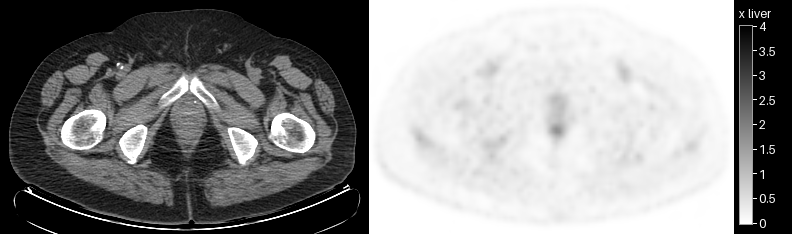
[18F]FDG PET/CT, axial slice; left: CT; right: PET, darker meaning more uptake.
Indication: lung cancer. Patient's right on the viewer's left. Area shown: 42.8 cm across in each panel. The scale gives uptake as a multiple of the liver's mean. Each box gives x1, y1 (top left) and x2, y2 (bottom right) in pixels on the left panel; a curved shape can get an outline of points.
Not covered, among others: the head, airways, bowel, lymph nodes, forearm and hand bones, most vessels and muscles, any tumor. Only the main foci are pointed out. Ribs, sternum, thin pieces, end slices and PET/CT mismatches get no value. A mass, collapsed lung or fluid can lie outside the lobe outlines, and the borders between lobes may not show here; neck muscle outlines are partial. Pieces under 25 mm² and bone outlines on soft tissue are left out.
Pelvic level.
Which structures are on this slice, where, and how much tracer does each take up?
On this slice:
Left gluteus maximus: x1=206 y1=159 x2=319 y2=204; mean uptake 0.3 times the liver's
Right gluteus maximus: x1=55 y1=152 x2=169 y2=202; mean uptake 0.3 times the liver's
Left iliopsoas: x1=273 y1=92 x2=285 y2=112
Right iliopsoas: x1=89 y1=84 x2=106 y2=108; mean uptake 0.4 times the liver's
Left ischium: x1=228 y1=127 x2=256 y2=163; mean uptake 0.3 times the liver's
Left pubic bone: x1=190 y1=77 x2=217 y2=109; mean uptake 0.3 times the liver's
Right ischium: x1=119 y1=125 x2=146 y2=163; mean uptake 0.6 times the liver's
Right pubic bone: x1=161 y1=76 x2=187 y2=105; mean uptake 0.4 times the liver's
Left femur: x1=271 y1=113 x2=315 y2=152; mean uptake 0.2 times the liver's
Right femur: x1=60 y1=109 x2=105 y2=149; mean uptake 0.3 times the liver's